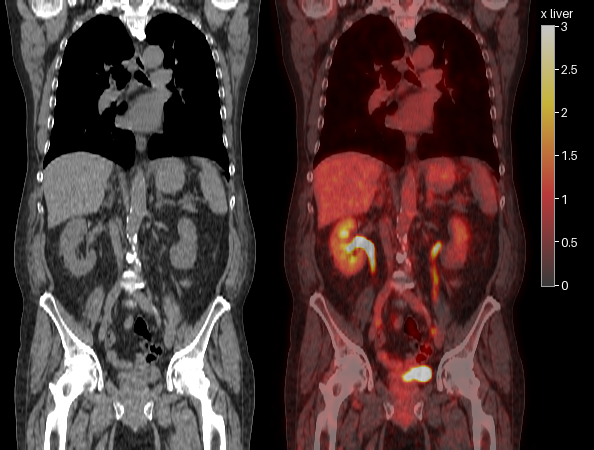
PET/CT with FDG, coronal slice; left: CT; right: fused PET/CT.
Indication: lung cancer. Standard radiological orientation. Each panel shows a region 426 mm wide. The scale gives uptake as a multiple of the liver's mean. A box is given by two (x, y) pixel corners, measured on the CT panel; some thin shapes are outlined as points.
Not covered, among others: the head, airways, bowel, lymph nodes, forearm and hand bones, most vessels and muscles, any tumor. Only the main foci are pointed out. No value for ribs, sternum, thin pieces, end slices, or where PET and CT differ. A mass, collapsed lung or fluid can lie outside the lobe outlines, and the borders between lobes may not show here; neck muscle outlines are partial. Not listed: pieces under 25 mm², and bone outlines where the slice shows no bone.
The plane lies in the middle of the trunk.
Outlined structures:
- Left adrenal gland: (155, 194)-(171, 208)
- Right adrenal gland: (103, 184)-(113, 208)
- Urinary bladder: (118, 366)-(159, 383); peak over 3 x liver, where the scale ends
- Left kidney: (169, 219)-(197, 268)
- Right kidney: (59, 219)-(95, 277); mean uptake 1.5 times the liver's
- Liver: (43, 153)-(112, 227); here 1.1 times the whole liver's mean
- Left lower lobe: (149, 116)-(228, 180); mean uptake 0.2 times the liver's
- Right lower lobe: (44, 109)-(134, 165) and (118, 103)-(125, 111); mean uptake 0.2 times the liver's
- Right middle lobe: (54, 91)-(101, 124); mean uptake 0.2 times the liver's
- Left upper lobe: (146, 12)-(220, 124); mean uptake 0.2 times the liver's
- Right upper lobe: (57, 16)-(133, 93); mean uptake 0.2 times the liver's
- Pancreas: (182, 203)-(197, 211)
- Spleen: (193, 156)-(227, 215); mean uptake 0.6 times the liver's
- Stomach: (152, 156)-(185, 193); mean uptake 0.9 times the liver's
- Left atrium: (125, 97)-(158, 130); mean uptake 0.8 times the liver's
- Aorta: (126, 172)-(145, 249) and (143, 47)-(163, 65); mean uptake 0.8 times the liver's
- Left iliac artery: (164, 319)-(173, 340) and (147, 287)-(151, 302) and (152, 306)-(157, 315)
- Left iliac vein: (133, 291)-(151, 311) and (164, 334)-(171, 349); mean uptake 0.7 times the liver's
- Right iliac vein: outline (114, 284) (120, 284) (121, 290) (110, 306) (104, 340) (101, 340) (100, 343) (98, 331) (105, 315) (108, 294); mean uptake 0.7 times the liver's
- Inferior vena cava: (108, 222)-(123, 271)
- Portal and splenic vein: (179, 197)-(191, 202)
- Pulmonary artery: (152, 69)-(170, 83) and (105, 87)-(121, 102); mean uptake 0.8 times the liver's
- Left gluteus medius: (221, 312)-(236, 371); mean uptake 0.3 times the liver's
- Right gluteus medius: (31, 312)-(50, 377); mean uptake 0.3 times the liver's
- Left gluteus minimus: (208, 325)-(221, 374); mean uptake 0.3 times the liver's
- Right gluteus minimus: (48, 319)-(61, 374); mean uptake 0.3 times the liver's
- Left iliopsoas: (164, 297)-(210, 349); mean uptake 0.3 times the liver's
- Right iliopsoas: (58, 291)-(102, 346); mean uptake 0.3 times the liver's
- Left ilium and acetabulum: outline (217, 297) (222, 297) (228, 303) (229, 308) (222, 311) (212, 325) (203, 350) (202, 368) (185, 365) (181, 371) (171, 375) (172, 386) (171, 390) (168, 390) (166, 375) (171, 359) (175, 353) (190, 347) (193, 341) (196, 340) (199, 331) (202, 330) (210, 315) (210, 309); mean uptake 0.3 times the liver's
- Left pubic bone: (144, 400)-(153, 418)
- Right ilium and acetabulum: outline (44, 294) (50, 294) (63, 324) (77, 337) (77, 340) (81, 344) (85, 344) (89, 350) (93, 350) (99, 362) (102, 390) (98, 390) (98, 381) (95, 380) (95, 375) (88, 368) (72, 368) (71, 365) (64, 365) (66, 356) (61, 334) (49, 312) (45, 311) (43, 306) (40, 305) (40, 297) (43, 297); mean uptake 0.4 times the liver's
- Right pubic bone: (114, 403)-(123, 418)
- Left femur: (174, 362)-(225, 449); mean uptake 0.3 times the liver's
- Right femur: (44, 362)-(96, 449); mean uptake 0.3 times the liver's
- Left humerus: (211, 0)-(236, 8); mean uptake 0.3 times the liver's
- Right humerus: (32, 0)-(62, 18); mean uptake 0.3 times the liver's
- Right scapula: (68, 0)-(75, 5)
- Vertebrae (parts of four levels): (107, 0)-(153, 15) and (127, 19)-(143, 36) and (128, 256)-(131, 258) and (124, 272)-(135, 277) and (125, 284)-(142, 290); mean uptake 0.6 times the liver's
- Right ribs: (96, 0)-(113, 11) and (120, 16)-(124, 21) and (73, 22)-(80, 30) and (60, 41)-(66, 49) and (56, 59)-(61, 68) and (52, 78)-(57, 90) and (50, 97)-(55, 105) and (48, 119)-(52, 127) and (44, 141)-(48, 152) and (37, 172)-(42, 180) and (37, 203)-(42, 211)
- Left ribs: (155, 3)-(176, 11) and (146, 16)-(149, 21) and (192, 22)-(200, 27) and (206, 34)-(212, 43) and (213, 50)-(218, 58) and (216, 69)-(221, 77) and (218, 87)-(223, 96) and (221, 106)-(225, 118) and (223, 134)-(227, 146) and (229, 166)-(233, 174) and (230, 197)-(233, 208)
Increased uptake in or close to the urinary bladder lies at (133, 366)-(161, 380); peak over 3 x liver, where the scale ends. On PET there is increased uptake at (163, 244)-(170, 255), in or next to the left kidney (peak over 3 x liver, where the scale ends). Increased uptake in or close to the right kidney lies at (70, 228)-(77, 236), (73, 237)-(104, 271) and (81, 256)-(85, 261); highest among them: peak over 3 x liver, where the scale ends.